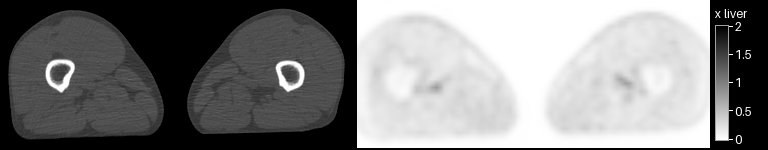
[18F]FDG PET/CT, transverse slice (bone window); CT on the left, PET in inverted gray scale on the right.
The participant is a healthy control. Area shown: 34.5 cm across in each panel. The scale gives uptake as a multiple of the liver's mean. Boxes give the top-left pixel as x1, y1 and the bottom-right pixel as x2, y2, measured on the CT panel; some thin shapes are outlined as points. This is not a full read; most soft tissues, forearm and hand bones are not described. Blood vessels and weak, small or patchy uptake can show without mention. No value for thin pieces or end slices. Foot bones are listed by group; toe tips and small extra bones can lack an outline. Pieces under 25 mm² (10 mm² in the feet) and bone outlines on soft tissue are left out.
Thighs.
The left femur is at x1=275 y1=59 x2=304 y2=92, mean uptake 0.2 times the liver's. Right femur, x1=45 y1=58 x2=74 y2=92, mean uptake 0.2 times the liver's.